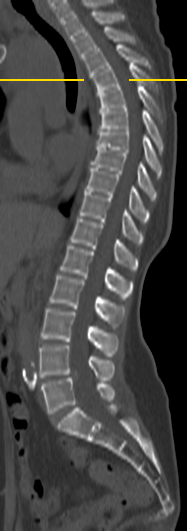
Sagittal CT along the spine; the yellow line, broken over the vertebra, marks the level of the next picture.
The line crosses the T5 vertebral body.
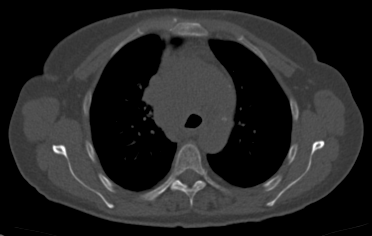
CT, axial slice, bone window.
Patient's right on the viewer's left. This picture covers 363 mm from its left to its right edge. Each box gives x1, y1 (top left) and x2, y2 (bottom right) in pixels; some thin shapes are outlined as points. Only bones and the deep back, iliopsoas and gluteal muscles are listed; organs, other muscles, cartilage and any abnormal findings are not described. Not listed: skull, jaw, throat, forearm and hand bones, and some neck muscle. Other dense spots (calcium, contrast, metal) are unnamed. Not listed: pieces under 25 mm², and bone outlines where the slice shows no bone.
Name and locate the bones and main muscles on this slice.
On this slice:
T5: x1=175 y1=143 x2=204 y2=174 and x1=171 y1=181 x2=205 y2=203
Left rib 2: x1=238 y1=37 x2=267 y2=63
Left rib 3: x1=291 y1=98 x2=298 y2=120
Left rib 4: x1=288 y1=144 x2=296 y2=163
Left rib 5: x1=263 y1=175 x2=281 y2=190
Left rib 6: x1=204 y1=172 x2=217 y2=186
Right rib 2: x1=111 y1=31 x2=141 y2=56
Right rib 3: x1=83 y1=92 x2=90 y2=116
Right rib 4: x1=86 y1=141 x2=94 y2=162
Right rib 5: x1=100 y1=174 x2=114 y2=191
Right rib 6: x1=143 y1=174 x2=173 y2=199
Sternum: x1=171 y1=22 x2=206 y2=36
Left scapula: outline 317,140 322,140 324,144 313,153 307,171 288,187 272,205 268,205 267,203 306,169 312,144
Right scapula: outline 54,144 62,144 65,147 75,175 99,192 113,205 112,207 109,207 98,194 73,176 65,157 53,150 52,145
Left paraspinal muscles: x1=195 y1=191 x2=225 y2=208
Right paraspinal muscles: x1=158 y1=192 x2=187 y2=210